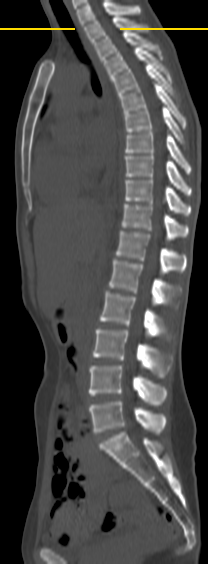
The yellow line on this side view shows where the following axial slice lies.
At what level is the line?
The line runs through the body of T2.
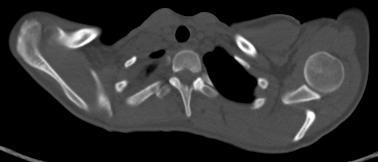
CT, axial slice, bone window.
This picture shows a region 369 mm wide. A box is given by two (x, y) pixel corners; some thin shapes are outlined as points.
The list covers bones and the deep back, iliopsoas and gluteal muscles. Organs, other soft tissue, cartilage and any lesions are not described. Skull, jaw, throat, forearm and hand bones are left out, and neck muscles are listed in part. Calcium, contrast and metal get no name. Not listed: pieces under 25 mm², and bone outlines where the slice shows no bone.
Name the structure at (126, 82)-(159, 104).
Right rib 3.
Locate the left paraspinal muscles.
At (191, 95)-(218, 120).
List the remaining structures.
T2: (172, 50)-(200, 72) and outline (171, 78) (176, 78) (184, 86) (191, 86) (193, 83) (197, 87) (192, 89) (190, 93) (188, 101) (190, 115) (186, 115) (184, 111) (180, 92) (169, 83)
Left rib 3: (251, 98)-(264, 107) and (204, 74)-(212, 86)
Left scapula: outline (303, 83) (321, 95) (304, 106) (314, 112) (316, 119) (295, 140) (305, 119) (304, 106) (286, 104) (281, 96) (287, 88) (296, 88)
Right clavicle: (46, 26)-(97, 48)
Part of T3: (194, 78)-(216, 97) and (157, 86)-(168, 97)
Right paraspinal muscles: (156, 91)-(181, 115)
Right rib 1: (125, 56)-(136, 66)
Right scapula: outline (31, 21) (40, 25) (39, 48) (42, 54) (87, 104) (87, 109) (77, 105) (50, 75) (28, 63) (19, 53) (17, 45) (21, 29) and (89, 68)-(110, 113)
Left humerus: (303, 51)-(344, 94)
Left rib 1: (234, 56)-(249, 67)
Left rib 2: (257, 77)-(267, 88)
Left clavicle: (236, 35)-(257, 59)
Right rib 2: (116, 81)-(127, 90)